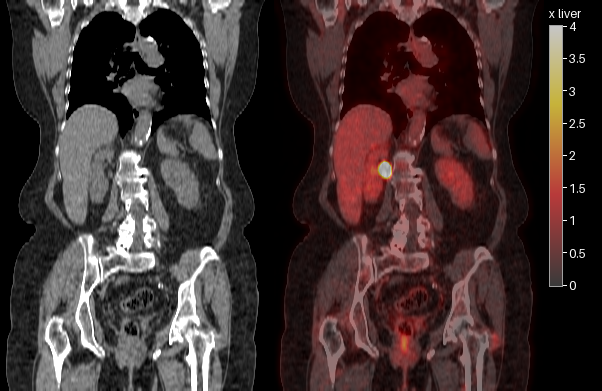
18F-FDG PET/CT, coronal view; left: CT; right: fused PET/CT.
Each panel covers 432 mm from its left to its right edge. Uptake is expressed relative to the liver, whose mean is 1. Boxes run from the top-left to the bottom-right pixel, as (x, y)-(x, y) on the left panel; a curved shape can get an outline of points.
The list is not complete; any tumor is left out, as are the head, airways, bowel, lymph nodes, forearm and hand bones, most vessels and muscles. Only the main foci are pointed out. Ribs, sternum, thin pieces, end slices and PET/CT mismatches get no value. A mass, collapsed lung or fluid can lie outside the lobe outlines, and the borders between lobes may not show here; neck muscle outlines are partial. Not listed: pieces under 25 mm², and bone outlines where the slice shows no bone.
The plane lies in the middle of the trunk.
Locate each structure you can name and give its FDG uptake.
Left kidney, (161, 160)-(198, 209), mean uptake 1.1 times the liver's. Right kidney (89, 147)-(113, 202): mean uptake 1.3 times the liver's. Liver, (59, 106)-(118, 224), mean uptake on this slice 1.0 times the whole liver's mean. Left lower lobe (151, 78)-(209, 130): mean uptake 0.3 times the liver's. Right lower lobe, (67, 81)-(131, 137) and (128, 72)-(134, 77), mean uptake 0.3 times the liver's. The right middle lobe is at (71, 75)-(105, 83). The left upper lobe is at (140, 9)-(203, 80), mean uptake 0.3 times the liver's. The right upper lobe is at (71, 13)-(134, 77) and (114, 63)-(115, 71), mean uptake 0.3 times the liver's. The spleen is at (176, 116)-(216, 159) and (157, 128)-(178, 155), mean uptake 0.6 times the liver's. Left atrium, (123, 81)-(148, 102), mean uptake 0.8 times the liver's. Aorta, (135, 109)-(151, 143) and (142, 41)-(156, 52), mean uptake 0.8 times the liver's. Pulmonary artery, (148, 56)-(162, 68), mean uptake 0.6 times the liver's. The left gluteus medius is at (203, 260)-(229, 327), mean uptake 0.3 times the liver's. Right gluteus medius (43, 241)-(81, 321): mean uptake 0.3 times the liver's. Left gluteus minimus: (194, 285)-(209, 327). The right gluteus minimus is at (62, 303)-(74, 315). The left psoas is at (148, 178)-(167, 230), mean uptake 0.3 times the liver's. Left iliopsoas, (175, 256)-(194, 281), mean uptake 0.3 times the liver's. The right psoas is at (104, 185)-(117, 221), mean uptake 0.3 times the liver's. The left ilium and acetabulum are at outline (203, 247) (210, 247) (211, 250) (214, 250) (218, 259) (212, 259) (195, 278) (194, 309) (199, 319) (198, 324) (195, 324) (194, 321) (191, 324) (183, 324) (180, 328) (180, 340) (173, 340) (172, 343) (169, 343) (170, 328) (178, 309) (180, 285) (183, 285) (200, 265) (200, 253), mean uptake 0.4 times the liver's. The left inferior pubic (ischiopubic) ramus and ischium are at (153, 350)-(160, 359). Right ilium, acetabulum and ischium, (75, 235)-(104, 356), mean uptake 0.6 times the liver's. Sacrum, (100, 247)-(154, 281), mean uptake 0.5 times the liver's. Right clavicle at (83, 0)-(91, 5). Left femur (179, 322)-(213, 390): mean uptake 0.3 times the liver's. Right femur, (45, 319)-(70, 384), mean uptake 0.2 times the liver's. Left humerus (208, 0)-(229, 8): mean uptake 0.2 times the liver's. Right humerus (42, 0)-(62, 15): mean uptake 0.2 times the liver's. Left scapula at (212, 9)-(216, 12). The right scapula is at (49, 0)-(63, 27) and (71, 0)-(76, 8). Vertebrae (parts of 8 levels) (111, 0)-(151, 18) and (128, 16)-(139, 24) and (123, 150)-(134, 155) and (116, 156)-(142, 177) and (118, 178)-(146, 199) and (140, 197)-(148, 209) and (125, 200)-(131, 209) and (119, 216)-(134, 240) and (143, 216)-(155, 230) and (119, 228)-(131, 246) and (144, 231)-(159, 246): mean uptake 0.6 times the liver's. Right ribs at (105, 3)-(112, 8) and (81, 22)-(88, 27) and (74, 34)-(77, 43) and (69, 47)-(73, 52) and (68, 56)-(71, 62) and (67, 69)-(70, 77) and (65, 84)-(69, 93) and (65, 103)-(68, 112) and (61, 122)-(64, 130) and (56, 147)-(58, 155) and (58, 172)-(60, 177). Left ribs at (153, 0)-(167, 8) and (184, 19)-(191, 27) and (194, 31)-(198, 40) and (200, 41)-(204, 46) and (202, 47)-(206, 55) and (203, 59)-(207, 68) and (205, 78)-(208, 87) and (206, 97)-(209, 105) and (212, 119)-(215, 127) and (219, 150)-(221, 159) and (217, 178)-(219, 184).
Increased uptake in or close to the right kidney lies at (103, 160)-(117, 177); peak above 4 times the liver's mean, the top of the scale.